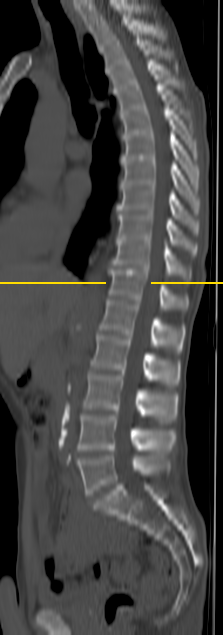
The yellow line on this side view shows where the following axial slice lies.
The slice is at T12.
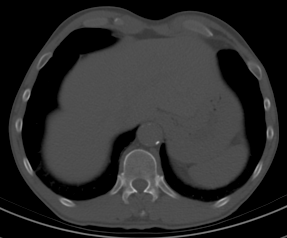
Axial CT, bone window.
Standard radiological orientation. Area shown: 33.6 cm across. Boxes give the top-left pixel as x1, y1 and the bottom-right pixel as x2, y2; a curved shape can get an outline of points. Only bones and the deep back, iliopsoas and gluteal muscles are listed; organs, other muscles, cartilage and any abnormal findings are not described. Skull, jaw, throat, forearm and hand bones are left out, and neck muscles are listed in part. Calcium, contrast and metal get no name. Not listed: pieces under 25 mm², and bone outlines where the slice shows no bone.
[{"structure": "T12 vertebra", "location": "x1=122 y1=149 x2=158 y2=202"}, {"structure": "left 7th rib", "location": "x1=248 y1=64 x2=261 y2=79"}, {"structure": "left 8th rib", "location": "x1=264 y1=98 x2=269 y2=110"}, {"structure": "left 9th rib", "location": "x1=267 y1=127 x2=273 y2=139"}, {"structure": "left 10th rib", "location": "x1=253 y1=163 x2=261 y2=178"}, {"structure": "left 11th rib", "location": "x1=213 y1=196 x2=229 y2=207"}, {"structure": "left 12th rib", "location": "x1=157 y1=176 x2=178 y2=197"}, {"structure": "right 7th rib", "location": "x1=36 y1=53 x2=50 y2=69"}, {"structure": "right 8th rib", "location": "x1=22 y1=89 x2=29 y2=101"}, {"structure": "right 9th rib", "location": "x1=16 y1=119 x2=21 y2=132"}, {"structure": "right 10th rib", "location": "x1=23 y1=158 x2=32 y2=175"}, {"structure": "right 11th rib", "location": "x1=59 y1=198 x2=74 y2=206"}, {"structure": "right 12th rib", "location": "x1=109 y1=176 x2=122 y2=194"}, {"structure": "left deep back muscles", "location": "x1=146 y1=197 x2=204 y2=220"}, {"structure": "right deep back muscles", "location": "x1=85 y1=197 x2=136 y2=217"}]